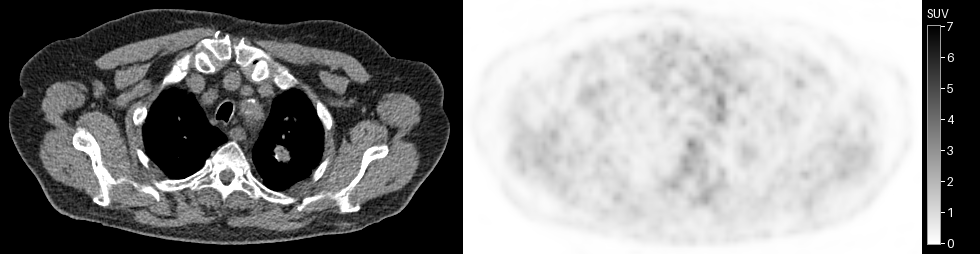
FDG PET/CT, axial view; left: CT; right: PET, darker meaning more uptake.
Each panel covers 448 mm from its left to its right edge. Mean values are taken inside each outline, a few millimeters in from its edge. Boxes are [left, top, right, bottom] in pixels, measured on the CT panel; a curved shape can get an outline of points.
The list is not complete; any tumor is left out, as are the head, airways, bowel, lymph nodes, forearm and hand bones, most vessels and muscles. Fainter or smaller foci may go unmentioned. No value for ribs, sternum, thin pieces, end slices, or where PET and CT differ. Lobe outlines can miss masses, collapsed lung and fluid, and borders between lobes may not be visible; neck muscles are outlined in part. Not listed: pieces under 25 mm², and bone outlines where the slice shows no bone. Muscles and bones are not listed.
Chest.
Left lower lobe [254, 152, 310, 189]: SUVmean about 0.6. The left upper lobe is at [254, 89, 322, 169], SUVmean about 0.7. Right upper lobe [143, 89, 225, 179]: SUVmean about 0.6.